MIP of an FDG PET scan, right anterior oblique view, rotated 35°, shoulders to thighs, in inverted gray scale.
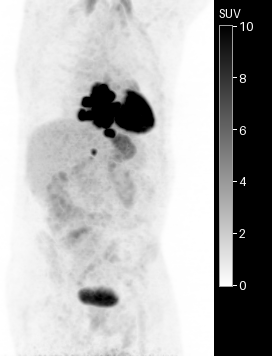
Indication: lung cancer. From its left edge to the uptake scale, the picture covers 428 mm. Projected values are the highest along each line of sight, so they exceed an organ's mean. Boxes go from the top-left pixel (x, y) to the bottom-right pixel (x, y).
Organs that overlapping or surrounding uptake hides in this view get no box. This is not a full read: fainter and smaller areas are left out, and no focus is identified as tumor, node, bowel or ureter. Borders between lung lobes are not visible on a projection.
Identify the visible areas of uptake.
[{"structure": "heart", "location": "(82, 79) to (157, 136)", "uptake": "peak above the display maximum of SUV 10"}, {"structure": "liver", "location": "(27, 115) to (142, 209)", "uptake": "around SUV 2.3 as projected"}, {"structure": "left kidney", "location": "(102, 154) to (142, 215)", "uptake": "SUV up to 4.7 here"}, {"structure": "right kidney", "location": "(40, 170) to (75, 227)", "uptake": "SUV up to 4.7 here"}, {"structure": "bladder", "location": "(76, 284) to (122, 314)", "uptake": "peak above the display maximum of SUV 10"}]
An area of increased uptake lies in the chest, left of the midline, covering (74, 73) to (120, 129); peak above the display maximum of SUV 10. There is a focus of increased uptake in the lower chest or upper abdomen, left of the midline (peak above the display maximum of SUV 10), at (102, 127) to (117, 138). There is a focus of increased uptake in the lower neck, right of the midline (SUV up to 4.6 here), at (83, 0) to (98, 14). Focal uptake in the lower neck, left of the midline, at (119, 0) to (132, 15): SUV up to 4.3 here. There is a focus of increased uptake over the left lobe of the thyroid (SUV up to 4.0 here), at (111, 3) to (124, 17).
Further increased uptake at (71, 227) to (87, 239) (SUV up to 5.0 here) lies outside the named organs, though on this projection it may overlap them. There is also increased uptake at (89, 148) to (97, 156) and (59, 197) to (65, 204) on this projection (highest among them: SUV up to 8.9 here).